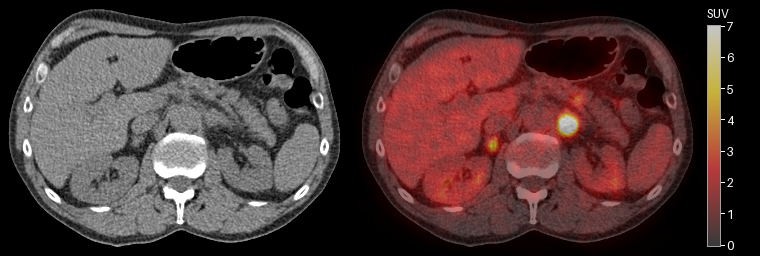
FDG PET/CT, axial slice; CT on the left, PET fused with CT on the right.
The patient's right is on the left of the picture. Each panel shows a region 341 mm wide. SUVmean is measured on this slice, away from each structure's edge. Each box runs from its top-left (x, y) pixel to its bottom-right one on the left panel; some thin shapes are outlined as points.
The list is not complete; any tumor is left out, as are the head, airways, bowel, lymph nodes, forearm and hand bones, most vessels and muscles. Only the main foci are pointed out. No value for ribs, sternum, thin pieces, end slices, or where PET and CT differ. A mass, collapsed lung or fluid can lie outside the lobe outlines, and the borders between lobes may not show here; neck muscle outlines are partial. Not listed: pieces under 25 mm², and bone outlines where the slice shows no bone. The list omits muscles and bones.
Abdomen.
Left adrenal gland (206, 110) to (231, 126): overlapped by the focus. Right adrenal gland at (132, 136) to (143, 146). Left kidney (218, 145) to (271, 190): SUVmean 2.0. The right kidney is at (71, 154) to (137, 203), SUVmean 2.2. Liver, (31, 36) to (171, 187), SUVmean 2.0. Pancreas outline (184, 76) (210, 79) (239, 91) (239, 97) (248, 99) (264, 116) (273, 131) (274, 143) (269, 146) (257, 137) (234, 105) (226, 103) (220, 95) (211, 95) (193, 84) (181, 83): SUVmean 1.5. The spleen is at (274, 124) to (319, 190), SUVmean 1.6. Stomach, (171, 36) to (265, 81), SUVmean 0.5. Aorta, (168, 104) to (199, 130), SUVmean 1.4. The inferior vena cava is at (132, 111) to (157, 133), SUVmean 1.6. Portal and splenic vein, (87, 93) to (119, 112) and (215, 99) to (234, 117), SUVmean 1.7.
Focal uptake over the left adrenal gland, at (205, 114) to (224, 135): peak above SUV 7, the top of the scale.
Further areas of uptake in the abdomen or pelvis: (137, 141) to (143, 149); peak SUV 5.1 in this picture.